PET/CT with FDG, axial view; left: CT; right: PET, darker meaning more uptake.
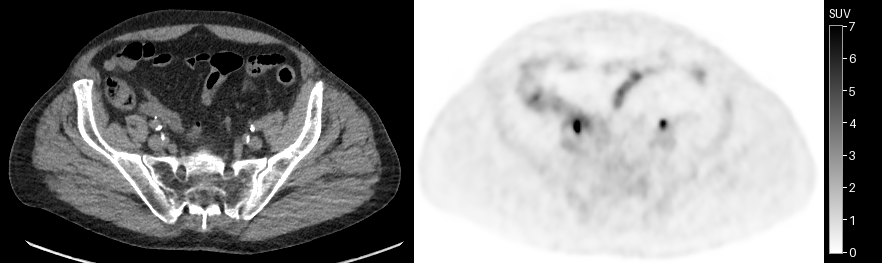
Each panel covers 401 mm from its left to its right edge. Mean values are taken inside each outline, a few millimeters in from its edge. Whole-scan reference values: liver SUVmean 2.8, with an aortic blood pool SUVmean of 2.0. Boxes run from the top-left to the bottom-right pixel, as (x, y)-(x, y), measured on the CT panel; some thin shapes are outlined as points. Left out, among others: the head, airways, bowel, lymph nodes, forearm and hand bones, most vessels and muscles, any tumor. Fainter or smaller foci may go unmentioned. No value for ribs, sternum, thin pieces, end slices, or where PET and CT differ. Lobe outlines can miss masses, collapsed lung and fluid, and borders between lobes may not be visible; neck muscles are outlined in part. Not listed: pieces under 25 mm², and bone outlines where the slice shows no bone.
Pelvic level.
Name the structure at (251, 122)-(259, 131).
Left iliac artery.
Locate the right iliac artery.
At (150, 120)-(161, 130).
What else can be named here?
Left gluteus medius: (293, 104)-(375, 184); mean SUV 0.7
Left paraspinal muscles: (212, 217)-(231, 231); mean SUV 0.7
Right paraspinal muscles: (178, 214)-(198, 230); mean SUV 0.8
Left gluteus minimus: (302, 93)-(344, 162); mean SUV 0.6
Left gluteus maximus: (248, 180)-(370, 237); mean SUV 0.5
Left iliac bone: outline (319, 81) (322, 83) (320, 133) (315, 144) (294, 165) (258, 212) (248, 219) (237, 218) (251, 199) (266, 162) (289, 147) (301, 134) (311, 93); mean SUV 1.0
Left iliac vein: (247, 136)-(261, 149)
Right gluteus maximus: (46, 176)-(160, 233); mean SUV 0.6
Right iliac vein: (148, 135)-(161, 149)
Right gluteus minimus: outline (66, 99) (72, 102) (77, 129) (104, 161) (84, 154) (68, 138) (61, 116); mean SUV 0.6
Right iliac bone: outline (82, 79) (92, 83) (90, 104) (97, 131) (115, 149) (140, 157) (163, 196) (171, 214) (170, 221) (154, 214) (121, 171) (82, 136) (73, 88) (74, 83); mean SUV 1.0
Right iliopsoas muscle: (93, 102)-(147, 151); mean SUV 0.6
Left iliopsoas muscle: (260, 82)-(313, 151); mean SUV 0.7
Sacrum: (143, 150)-(264, 227); mean SUV 1.3
Right gluteus medius: outline (48, 117) (83, 158) (118, 174) (125, 186) (114, 188) (78, 172) (50, 171) (40, 167) (34, 156) (36, 131) (40, 121); mean SUV 0.6
Further areas of uptake in the abdomen or pelvis: (158, 118)-(168, 133) and (246, 120)-(252, 128); highest among them: peak above the display maximum of SUV 7.